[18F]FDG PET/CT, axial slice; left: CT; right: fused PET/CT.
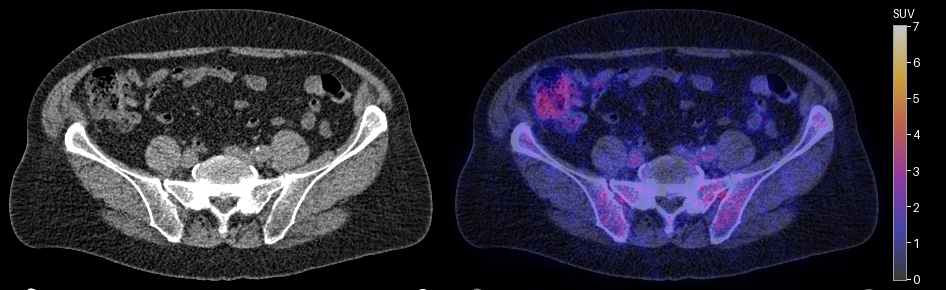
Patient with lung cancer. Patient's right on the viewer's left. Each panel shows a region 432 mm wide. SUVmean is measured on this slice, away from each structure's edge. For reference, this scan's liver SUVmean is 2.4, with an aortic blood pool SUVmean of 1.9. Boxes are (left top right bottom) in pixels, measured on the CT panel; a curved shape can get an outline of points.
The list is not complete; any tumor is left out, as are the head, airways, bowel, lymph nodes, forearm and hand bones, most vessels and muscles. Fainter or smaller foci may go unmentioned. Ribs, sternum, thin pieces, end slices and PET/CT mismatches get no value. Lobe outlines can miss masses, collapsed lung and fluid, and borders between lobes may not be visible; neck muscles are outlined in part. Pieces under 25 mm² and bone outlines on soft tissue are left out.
The slice passes through the pelvis.
Outlined structures:
- Left iliac artery: (250 146 269 160)
- Right iliac artery: (184 149 194 155)
- Left iliac vein: (226 146 260 165)
- Right iliac vein: (181 153 197 168)
- Left paraspinal muscles: (230 220 259 246); mean SUV 0.8
- Right paraspinal muscles: (186 215 217 245); mean SUV 0.8
- Left gluteus maximus: (295 209 346 240); mean SUV 0.7
- Right gluteus maximus: (99 210 154 240); mean SUV 0.7
- Left gluteus medius: outline 378,136 385,139 385,152 379,171 371,182 362,191 317,214 303,215 304,204 318,184 333,170 360,155; mean SUV 1.0
- Right gluteus medius: (69 156 146 219); mean SUV 0.9
- Left iliopsoas muscle: outline 357,118 360,119 359,129 351,145 323,165 311,169 281,168 270,160 270,143 276,133 284,130 297,133 305,143 305,162 308,163 342,143; mean SUV 0.9
- Right psoas muscle: (147 136 180 171); mean SUV 1.1
- Left iliac bone: outline 369,104 382,110 386,128 356,154 344,158 317,178 303,196 294,222 280,239 266,243 263,227 273,203 283,191 286,175 320,169 345,152 357,137 364,110; mean SUV 1.9
- Right iliac bone: outline 75,121 82,123 89,142 110,161 136,175 159,179 183,224 179,242 172,242 150,225 146,203 123,175 97,160 67,149 66,132; mean SUV 1.8
- Sacrum: (164 173 283 232); mean SUV 1.7